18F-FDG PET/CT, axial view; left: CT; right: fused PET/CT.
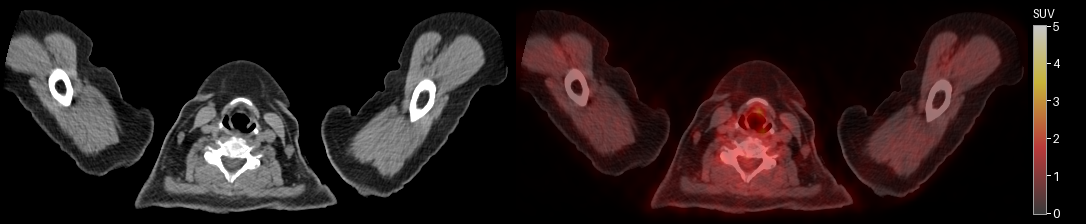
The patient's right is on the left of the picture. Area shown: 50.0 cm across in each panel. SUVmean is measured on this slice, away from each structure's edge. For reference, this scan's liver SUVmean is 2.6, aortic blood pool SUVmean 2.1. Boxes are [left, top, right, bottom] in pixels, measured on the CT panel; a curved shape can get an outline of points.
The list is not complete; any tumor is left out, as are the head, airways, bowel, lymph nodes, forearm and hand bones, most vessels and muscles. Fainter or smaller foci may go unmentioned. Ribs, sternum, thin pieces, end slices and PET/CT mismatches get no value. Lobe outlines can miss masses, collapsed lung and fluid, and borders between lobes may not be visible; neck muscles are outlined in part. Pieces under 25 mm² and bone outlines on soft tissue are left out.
Middle of the neck.
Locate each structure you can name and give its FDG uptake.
Structures:
Left deep back muscles (part): [237, 173, 260, 190]; SUVmean about 0.9
Right deep back muscles (part): [197, 167, 220, 186]; SUVmean about 1.1
Left humerus: [409, 79, 435, 122]; SUVmean about 0.6
Right humerus: [49, 69, 72, 106]; SUVmean about 0.7
Cervical vertebra: outline 218,140 221,144 240,140 251,148 248,153 252,157 260,154 259,164 244,169 233,181 228,181 217,164 204,158 204,154 211,152 206,147 215,151 220,149